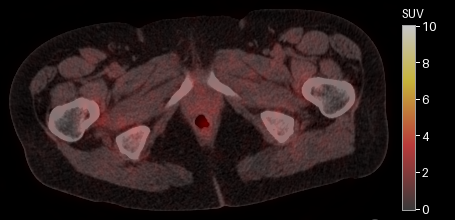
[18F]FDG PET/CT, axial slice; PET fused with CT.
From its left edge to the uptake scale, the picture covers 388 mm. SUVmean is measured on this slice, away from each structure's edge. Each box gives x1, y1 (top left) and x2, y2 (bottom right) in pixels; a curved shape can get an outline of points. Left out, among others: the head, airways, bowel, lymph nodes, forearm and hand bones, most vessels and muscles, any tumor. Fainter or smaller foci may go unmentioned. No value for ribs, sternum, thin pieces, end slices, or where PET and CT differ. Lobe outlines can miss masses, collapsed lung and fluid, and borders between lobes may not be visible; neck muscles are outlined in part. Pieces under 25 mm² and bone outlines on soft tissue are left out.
Pelvis.
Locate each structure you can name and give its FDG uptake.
[{"structure": "left gluteus maximus", "location": "x1=242 y1=119 x2=353 y2=181", "uptake": "SUVmean 0.6"}, {"structure": "right gluteus maximus", "location": "x1=63 y1=147 x2=190 y2=189", "uptake": "SUVmean 0.6"}, {"structure": "left iliopsoas", "location": "x1=293 y1=58 x2=313 y2=78", "uptake": "SUVmean 1.1"}, {"structure": "right iliopsoas", "location": "x1=82 y1=79 x2=105 y2=98", "uptake": "SUVmean 0.9"}, {"structure": "left ischium", "location": "x1=260 y1=111 x2=293 y2=143", "uptake": "SUVmean 1.1"}, {"structure": "left pubic bone", "location": "outline 209,71 212,71 222,84 227,85 234,93 238,94 238,100 209,86 205,81 205,74"}, {"structure": "right ischium", "location": "x1=116 y1=125 x2=148 y2=158", "uptake": "SUVmean 1.2"}, {"structure": "right pubic bone", "location": "x1=166 y1=74 x2=192 y2=107"}, {"structure": "left femur", "location": "x1=302 y1=77 x2=354 y2=117", "uptake": "SUVmean 0.6"}, {"structure": "right femur", "location": "x1=49 y1=98 x2=98 y2=140", "uptake": "SUVmean 0.7"}]